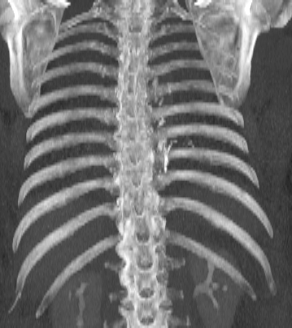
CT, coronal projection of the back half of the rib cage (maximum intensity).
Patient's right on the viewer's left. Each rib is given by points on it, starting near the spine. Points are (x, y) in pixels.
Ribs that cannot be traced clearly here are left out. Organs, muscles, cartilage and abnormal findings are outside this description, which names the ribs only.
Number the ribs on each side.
Left 1st rib: (168, 4)
Right 2nd rib: (64, 26)
Left 2nd rib: (164, 16)
Right 3rd rib: (105, 30) (84, 28) (63, 35)
Left 3rd rib: (163, 31) (184, 28)
Right 4th rib: (104, 48) (84, 45) (63, 51)
Left 4th rib: (163, 49) (184, 45)
Right 5th rib: (103, 70) (83, 67) (62, 70)
Left 5th rib: (162, 68) (183, 64) (204, 65)
Right 6th rib: (103, 92) (82, 89) (61, 94)
Left 6th rib: (161, 89) (182, 86) (203, 86)
Right 7th rib: (103, 115) (82, 113) (61, 117)
Left 7th rib: (161, 112) (182, 108) (203, 108)
Right 8th rib: (103, 138) (83, 137) (62, 142)
Left 8th rib: (162, 133) (182, 131) (203, 130)
Right 9th rib: (105, 160) (84, 161) (64, 167)
Left 9th rib: (163, 157) (184, 152) (205, 155)
Right 10th rib: (107, 182) (86, 186) (66, 196)
Left 10th rib: (165, 177) (185, 175) (207, 181)
Right 11th rib: (109, 210) (89, 215) (69, 227)
Left 11th rib: (167, 204) (188, 204) (210, 215)
Right 12th rib: (112, 241) (92, 252) (72, 267)
Left 12th rib: (170, 236) (191, 244) (213, 257)